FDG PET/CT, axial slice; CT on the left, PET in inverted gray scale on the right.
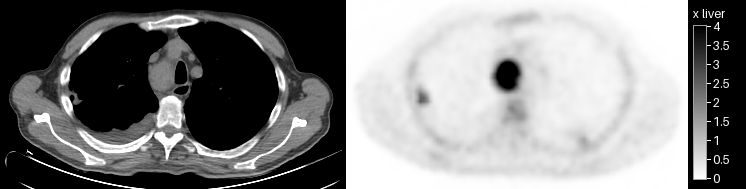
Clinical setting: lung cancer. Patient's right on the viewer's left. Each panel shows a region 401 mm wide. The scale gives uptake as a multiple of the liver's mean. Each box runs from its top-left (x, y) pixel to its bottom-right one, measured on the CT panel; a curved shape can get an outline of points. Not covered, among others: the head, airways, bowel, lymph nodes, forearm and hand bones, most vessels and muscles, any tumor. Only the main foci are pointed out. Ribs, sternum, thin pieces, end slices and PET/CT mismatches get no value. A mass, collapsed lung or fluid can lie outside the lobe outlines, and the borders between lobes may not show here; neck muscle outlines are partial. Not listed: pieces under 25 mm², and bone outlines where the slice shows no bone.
Thoracic level.
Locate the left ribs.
At (243, 30) to (262, 48) and (276, 68) to (284, 90) and (269, 105) to (279, 126) and outline (254, 138) (256, 141) (249, 149) (233, 157) (203, 154) (195, 145) (195, 143) (202, 148) (223, 151) (234, 149).
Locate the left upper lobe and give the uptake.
At (179, 23) to (277, 149); mean uptake 0.2 times the liver's.
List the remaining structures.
Vertebrae (parts of three levels): (164, 96) to (177, 102) and (157, 102) to (181, 128) and (156, 132) to (163, 135) and outline (155, 134) (167, 139) (179, 136) (181, 136) (181, 138) (170, 149) (166, 157) (165, 148) (154, 136) and (173, 134) to (181, 137) and (185, 144) to (194, 151); mean uptake 1.5 times the liver's
Left scapula: outline (295, 117) (304, 120) (305, 125) (294, 127) (280, 146) (260, 156) (253, 167) (235, 166) (237, 163) (264, 154) (280, 144) (288, 135)
Right ribs: (80, 32) to (99, 53) and (61, 68) to (69, 84) and (62, 97) to (72, 114) and outline (79, 131) (97, 141) (114, 146) (132, 143) (152, 131) (152, 134) (133, 150) (103, 152) (89, 144)
Right scapula: outline (43, 113) (48, 114) (53, 131) (61, 139) (91, 155) (102, 158) (104, 162) (86, 163) (78, 149) (54, 135) (45, 121) (39, 122) (35, 119) (36, 115)
Right deep back muscles: (141, 142) to (163, 159); mean uptake 0.5 times the liver's
Left deep back muscles: (172, 144) to (194, 162); mean uptake 0.5 times the liver's
Right upper lobe: (69, 26) to (164, 131); mean uptake 0.3 times the liver's
Sternum: (148, 15) to (197, 28)
There is a focus of increased uptake in the chest, near the midline, next to the right upper lobe (peak above 4 times the liver's mean, the top of the scale), at (145, 58) to (176, 93). There is a focus of increased uptake in the right lung field, in or next to the right upper lobe (peak uptake 2.6 times the liver's mean), at (71, 89) to (82, 104).